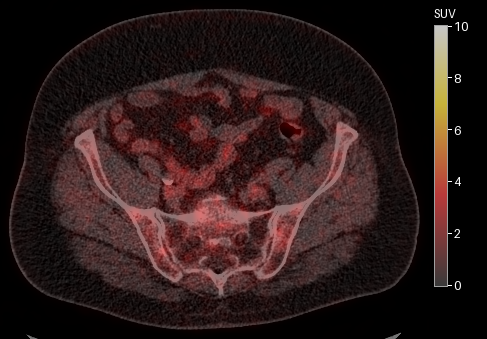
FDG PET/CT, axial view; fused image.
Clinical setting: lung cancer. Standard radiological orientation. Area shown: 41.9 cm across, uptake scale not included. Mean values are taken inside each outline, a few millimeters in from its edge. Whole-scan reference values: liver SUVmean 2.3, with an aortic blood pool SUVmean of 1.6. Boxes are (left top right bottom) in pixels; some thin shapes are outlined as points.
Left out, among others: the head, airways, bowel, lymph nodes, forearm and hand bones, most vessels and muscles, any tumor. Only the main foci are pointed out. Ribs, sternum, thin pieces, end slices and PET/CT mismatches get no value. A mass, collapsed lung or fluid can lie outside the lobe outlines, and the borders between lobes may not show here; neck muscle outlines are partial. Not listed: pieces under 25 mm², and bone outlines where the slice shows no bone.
Pelvic level.
Anatomy and uptake:
- Left iliac artery: (257 173 264 181)
- Right iliac artery: (161 173 173 184)
- Left iliac vein: (248 187 267 200)
- Right iliac vein: (163 185 176 200)
- Left deep back muscles: (229 276 251 291); SUVmean 0.9
- Right deep back muscles: (183 275 213 294); SUVmean 1.0
- Left gluteus maximus: (275 236 356 289); SUVmean 0.5
- Right gluteus maximus: (68 239 162 295); SUVmean 0.6
- Left gluteus medius: (294 150 374 251); SUVmean 0.8
- Right gluteus medius: (52 159 139 249); SUVmean 0.8
- Right gluteus minimus: outline 77,153 83,156 100,191 113,204 92,194 75,157
- Left iliopsoas: (265 133 336 201); SUVmean 0.8
- Right iliopsoas: (98 144 160 206); SUVmean 0.8
- Left ilium: outline 337,122 344,122 357,133 345,152 341,174 305,208 284,264 270,277 258,278 257,272 265,266 271,252 275,208 301,201 328,175 337,147; SUVmean 1.7
- Right ilium: outline 89,128 93,130 105,177 116,191 131,204 153,208 156,212 162,230 162,248 176,280 165,277 154,268 131,216 104,194 95,181 88,159 75,146 75,138; SUVmean 1.7
- Sacrum: (157 196 273 294); SUVmean 1.4